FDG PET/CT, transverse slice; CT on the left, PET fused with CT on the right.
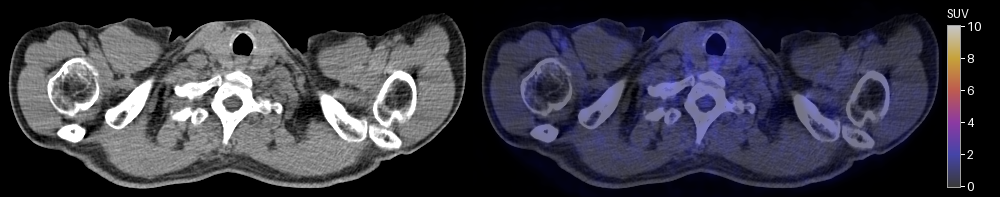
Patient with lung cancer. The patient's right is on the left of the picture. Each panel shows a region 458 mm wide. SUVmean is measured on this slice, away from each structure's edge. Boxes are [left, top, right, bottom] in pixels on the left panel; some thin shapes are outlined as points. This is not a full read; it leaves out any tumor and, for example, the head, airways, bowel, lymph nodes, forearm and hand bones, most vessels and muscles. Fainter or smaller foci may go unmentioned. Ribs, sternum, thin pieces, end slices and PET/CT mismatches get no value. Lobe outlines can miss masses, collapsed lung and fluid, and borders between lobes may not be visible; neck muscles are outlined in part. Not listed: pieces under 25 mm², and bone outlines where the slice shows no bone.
Lower neck and top of the chest.
Left thyroid lobe at [253, 46, 266, 68]. Right thyroid lobe at [217, 39, 231, 66]. The left deep back muscles are at [232, 117, 267, 151], SUVmean 0.9. The right deep back muscles are at [189, 117, 220, 148], SUVmean 0.8. Left clavicle, [320, 94, 367, 140], SUVmean 0.9. The right clavicle is at [106, 80, 151, 127], SUVmean 0.9. The left humerus is at [373, 70, 416, 127], SUVmean 0.4. The right humerus is at [48, 58, 98, 115], SUVmean 0.5. Left scapula, [368, 123, 400, 148], SUVmean 0.6. Right scapula [58, 124, 84, 142]: SUVmean 0.9. The vertebrae (parts of three levels) are at [226, 71, 252, 86] and outline 224,83 251,91 255,102 268,102 271,108 266,115 257,110 247,113 234,126 225,145 222,144 224,126 212,107 213,99 and [192, 108, 206, 124], SUVmean 1.1. Right ribs: [175, 77, 219, 97] and [172, 108, 193, 119]. Left rib: [273, 103, 281, 111].